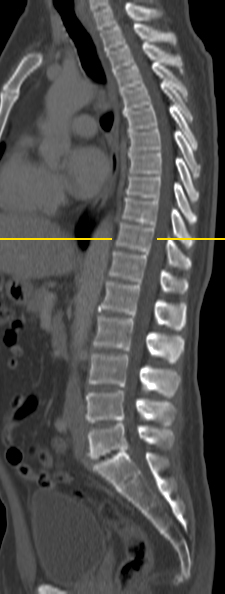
The yellow line on this side view shows where the following axial slice lies.
Level: T11.
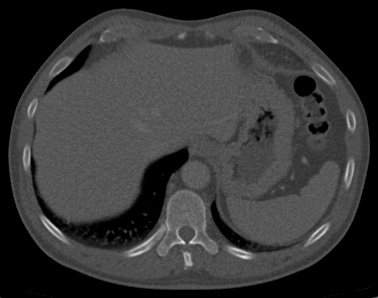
CT, axial slice, bone window.
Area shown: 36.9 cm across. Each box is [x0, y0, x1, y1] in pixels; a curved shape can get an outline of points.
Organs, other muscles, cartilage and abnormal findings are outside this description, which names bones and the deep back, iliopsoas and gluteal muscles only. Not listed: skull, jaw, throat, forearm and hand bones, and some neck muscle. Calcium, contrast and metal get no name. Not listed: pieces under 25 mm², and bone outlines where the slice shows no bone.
| Structure | Location |
|---|---|
| part of T10 | [184, 251, 192, 267] |
| T11 vertebra | [156, 190, 217, 255] |
| left 7th rib | [312, 64, 334, 83] |
| left 8th rib | [346, 110, 354, 130] |
| left 9th rib | [344, 158, 354, 187] |
| left 10th rib | [306, 222, 329, 244] |
| left 11th rib | [224, 246, 255, 258] |
| right 7th rib | [50, 57, 70, 75] |
| right 8th rib | [27, 98, 37, 117] |
| right 9th rib | [23, 144, 29, 167] |
| right 10th rib | [39, 214, 68, 243] |
| right 11th rib | outline 162,225 164,232 151,247 131,257 123,255 124,251 131,250 151,238 |
| left deep back muscles | [193, 250, 251, 275] |
| right deep back muscles | [126, 250, 182, 274] |